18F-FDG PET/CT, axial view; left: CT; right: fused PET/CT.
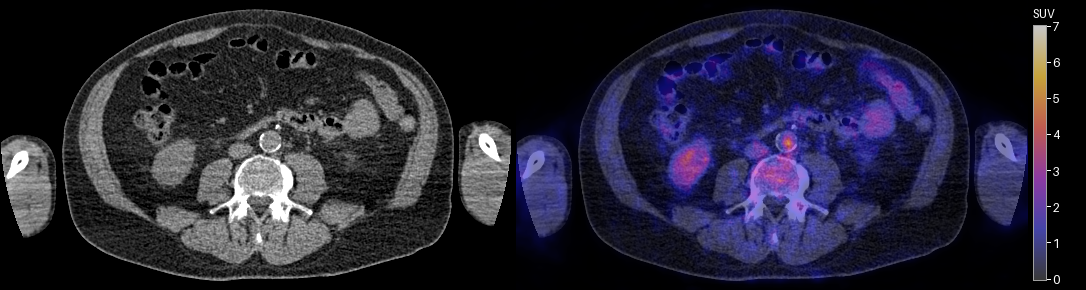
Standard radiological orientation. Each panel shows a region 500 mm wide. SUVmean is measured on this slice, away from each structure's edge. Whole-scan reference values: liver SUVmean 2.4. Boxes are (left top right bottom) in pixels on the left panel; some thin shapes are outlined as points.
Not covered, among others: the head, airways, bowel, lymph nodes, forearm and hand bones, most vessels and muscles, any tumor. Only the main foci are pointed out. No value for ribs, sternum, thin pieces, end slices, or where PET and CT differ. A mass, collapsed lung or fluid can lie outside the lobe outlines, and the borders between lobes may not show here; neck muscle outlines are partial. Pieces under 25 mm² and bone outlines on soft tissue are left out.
Abdominal level.
Right kidney (154 139 194 184): SUVmean 2.8, above the liver. Aorta (260 131 280 152): SUVmean 2.9, above the liver. Inferior vena cava (229 142 251 158): SUVmean 1.9, below the liver. Left deep back muscles (266 216 328 261): SUVmean 0.8. Right deep back muscles, (184 217 253 260), SUVmean 0.9. The left psoas is at (288 153 323 203), SUVmean 1.0. The right psoas is at (198 159 231 201), SUVmean 0.8. Vertebrae (parts of two levels), (211 155 311 221) and (238 210 245 216) and (272 211 279 218), SUVmean 2.2.